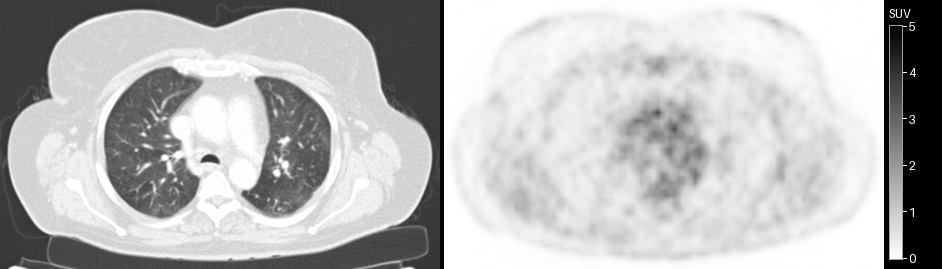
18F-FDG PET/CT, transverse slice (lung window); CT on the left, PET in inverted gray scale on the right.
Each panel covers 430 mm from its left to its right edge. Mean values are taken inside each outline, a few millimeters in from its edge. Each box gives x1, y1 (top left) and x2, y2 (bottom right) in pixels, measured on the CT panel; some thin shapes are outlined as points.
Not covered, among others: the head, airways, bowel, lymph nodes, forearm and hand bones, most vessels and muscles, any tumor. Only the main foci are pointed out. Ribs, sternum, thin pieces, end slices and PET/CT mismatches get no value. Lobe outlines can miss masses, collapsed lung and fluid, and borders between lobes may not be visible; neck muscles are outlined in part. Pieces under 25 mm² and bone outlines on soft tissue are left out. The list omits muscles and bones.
Chest.
[{"structure": "left lower lobe", "location": "x1=241 y1=183 x2=311 y2=216", "uptake": "SUVmean about 0.5"}, {"structure": "right lower lobe", "location": "x1=152 y1=214 x2=172 y2=218"}, {"structure": "left upper lobe", "location": "x1=255 y1=76 x2=331 y2=193", "uptake": "SUVmean about 0.5"}, {"structure": "right upper lobe", "location": "x1=104 y1=66 x2=200 y2=215", "uptake": "SUVmean about 0.5"}, {"structure": "aorta", "location": "x1=193 y1=97 x2=226 y2=144 and x1=229 y1=157 x2=257 y2=187", "uptake": "SUVmean about 1.9"}, {"structure": "pulmonary artery", "location": "x1=229 y1=100 x2=257 y2=158", "uptake": "SUVmean about 2.0"}]